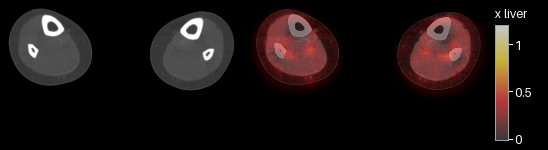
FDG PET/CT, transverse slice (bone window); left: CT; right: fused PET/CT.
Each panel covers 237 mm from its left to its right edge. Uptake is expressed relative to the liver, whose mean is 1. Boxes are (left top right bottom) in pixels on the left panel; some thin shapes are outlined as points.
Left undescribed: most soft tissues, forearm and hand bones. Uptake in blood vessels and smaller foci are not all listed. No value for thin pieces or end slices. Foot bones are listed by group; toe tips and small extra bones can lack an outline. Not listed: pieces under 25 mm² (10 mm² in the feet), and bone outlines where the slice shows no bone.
Lower legs.
| Structure | Location | Uptake |
|---|---|---|
| left fibula | (202 48 214 60) | - |
| right fibula | (27 43 38 58) | - |
| left tibia | (180 17 203 40) | mean uptake 0.1 times the liver's |
| right tibia | (41 14 63 37) | mean uptake 0.1 times the liver's |